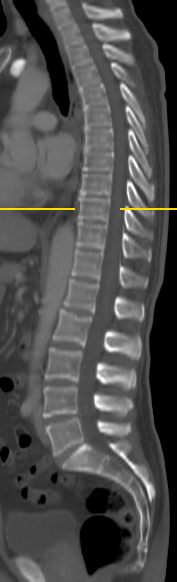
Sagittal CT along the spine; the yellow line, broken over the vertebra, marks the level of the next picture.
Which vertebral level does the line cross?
Level: T10.
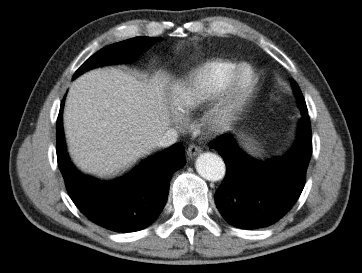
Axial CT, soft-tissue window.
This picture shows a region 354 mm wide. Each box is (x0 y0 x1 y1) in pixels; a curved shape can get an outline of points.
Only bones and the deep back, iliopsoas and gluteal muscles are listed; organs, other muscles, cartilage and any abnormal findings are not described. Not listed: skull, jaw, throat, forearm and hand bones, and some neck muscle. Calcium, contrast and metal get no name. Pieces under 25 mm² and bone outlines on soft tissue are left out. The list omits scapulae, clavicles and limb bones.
[{"structure": "part of T9", "location": "(186 228 193 242)"}, {"structure": "T10 vertebra", "location": "(158 174 219 237)"}, {"structure": "left 6th rib", "location": "(266 45 294 71)"}, {"structure": "left 7th rib", "location": "(305 96 316 117)"}, {"structure": "left 8th rib", "location": "(312 135 319 158)"}, {"structure": "left 9th rib", "location": "(299 180 310 206)"}, {"structure": "left 10th rib", "location": "(231 228 270 239)"}, {"structure": "right 6th rib", "location": "(71 49 91 70)"}, {"structure": "right 7th rib", "location": "(51 101 59 122)"}, {"structure": "right 8th rib", "location": "(49 146 56 170)"}, {"structure": "right 9th rib", "location": "(61 192 77 216)"}, {"structure": "right 10th rib", "location": "(112 229 148 240)"}, {"structure": "sternum", "location": "(173 28 183 35)"}, {"structure": "left deep back muscles", "location": "(195 229 239 251)"}, {"structure": "right deep back muscles", "location": "(143 232 185 251)"}]